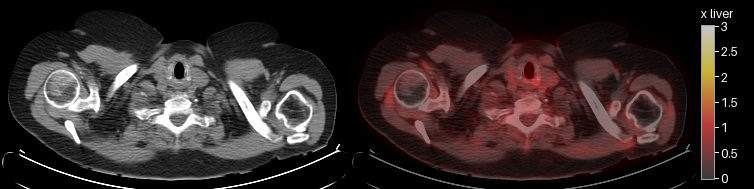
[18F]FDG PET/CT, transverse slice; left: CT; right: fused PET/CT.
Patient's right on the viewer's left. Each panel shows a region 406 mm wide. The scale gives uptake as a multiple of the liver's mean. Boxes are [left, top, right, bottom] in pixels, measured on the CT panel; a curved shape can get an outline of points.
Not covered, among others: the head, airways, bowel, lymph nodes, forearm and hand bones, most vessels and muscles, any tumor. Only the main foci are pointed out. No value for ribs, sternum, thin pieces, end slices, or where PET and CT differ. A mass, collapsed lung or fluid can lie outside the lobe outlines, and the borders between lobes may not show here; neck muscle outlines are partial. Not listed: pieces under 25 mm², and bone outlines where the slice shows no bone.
Level of the thoracic inlet.
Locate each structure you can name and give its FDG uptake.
| Structure | Location | Uptake |
|---|---|---|
| left deep back muscles | [183, 125, 204, 145] | mean uptake 0.4 times the liver's |
| right deep back muscles | [148, 127, 171, 146] | mean uptake 0.5 times the liver's |
| left clavicle | outline 233,84 242,91 278,139 262,134 253,126 235,94 | - |
| right clavicle | [114, 66, 134, 89] | - |
| left humerus | [276, 90, 311, 131] | mean uptake 0.1 times the liver's |
| right humerus | [44, 70, 79, 109] | mean uptake 0.2 times the liver's |
| left scapula | [288, 131, 306, 142] and [259, 102, 269, 119] | - |
| right scapula | [68, 87, 99, 111] and [65, 121, 79, 142] | mean uptake 0.5 times the liver's |
| vertebrae (parts of two levels) | [165, 95, 191, 111] and outline 165,110 175,111 168,116 168,120 175,127 182,126 192,114 206,117 208,124 202,126 194,122 176,134 161,123 148,121 151,117 163,114 | - |
| right rib | [135, 108, 164, 118] | - |
| left rib | [205, 117, 214, 122] | - |